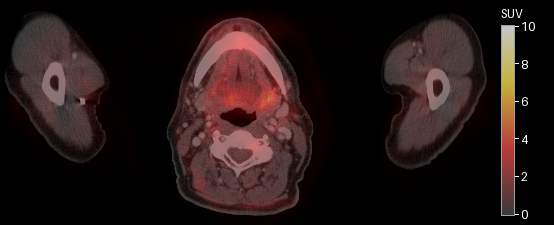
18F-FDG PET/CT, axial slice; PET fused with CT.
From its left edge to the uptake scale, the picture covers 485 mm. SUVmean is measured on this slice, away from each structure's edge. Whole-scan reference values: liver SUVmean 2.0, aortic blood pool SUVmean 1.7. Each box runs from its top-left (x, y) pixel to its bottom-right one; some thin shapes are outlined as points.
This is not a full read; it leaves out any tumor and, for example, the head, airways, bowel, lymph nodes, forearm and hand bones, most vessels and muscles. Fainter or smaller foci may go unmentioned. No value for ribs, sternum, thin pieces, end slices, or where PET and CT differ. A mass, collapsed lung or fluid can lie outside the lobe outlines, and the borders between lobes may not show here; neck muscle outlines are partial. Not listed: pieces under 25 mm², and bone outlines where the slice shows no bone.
Level of the middle cervical spine.
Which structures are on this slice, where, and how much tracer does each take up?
| Structure | Location | Uptake |
|---|---|---|
| left humerus | (426, 68) to (449, 109) | SUVmean about 0.7 |
| right humerus | (42, 62) to (64, 105) | SUVmean about 0.7 |
| cervical vertebra | (211, 130) to (271, 175) | SUVmean about 1.5 |
An area of increased uptake lies at the level of the middle of the neck, near the midline, in front of the spine, covering (212, 83) to (276, 110); peak SUV 4.8 in this picture. Focal uptake at the level of the middle of the neck, over 4 cm in front of the spine, near the midline, at (231, 35) to (255, 51): peak SUV 3.4 in this picture.